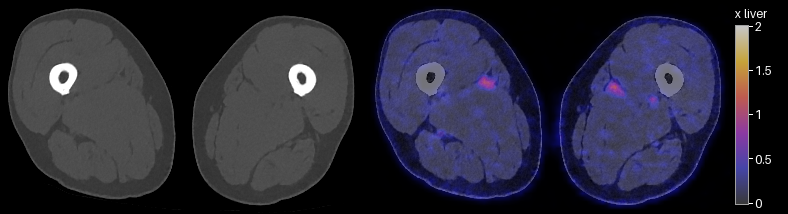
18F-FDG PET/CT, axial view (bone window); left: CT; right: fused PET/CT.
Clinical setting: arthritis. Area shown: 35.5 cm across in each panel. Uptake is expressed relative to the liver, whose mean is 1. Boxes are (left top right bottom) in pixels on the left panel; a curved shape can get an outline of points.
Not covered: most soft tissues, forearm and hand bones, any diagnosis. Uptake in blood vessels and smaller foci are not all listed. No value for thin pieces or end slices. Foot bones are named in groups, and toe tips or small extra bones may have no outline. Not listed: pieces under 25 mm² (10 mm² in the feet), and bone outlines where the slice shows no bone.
Thigh level.
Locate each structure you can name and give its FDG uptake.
| Structure | Location | Uptake |
|---|---|---|
| left femur | (288 61 317 95) | mean uptake 0.1 times the liver's |
| right femur | (48 61 78 93) | mean uptake 0.1 times the liver's |